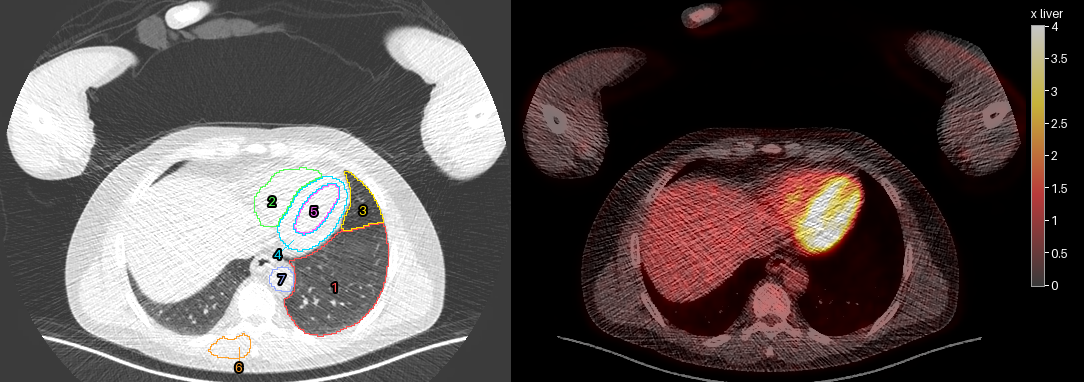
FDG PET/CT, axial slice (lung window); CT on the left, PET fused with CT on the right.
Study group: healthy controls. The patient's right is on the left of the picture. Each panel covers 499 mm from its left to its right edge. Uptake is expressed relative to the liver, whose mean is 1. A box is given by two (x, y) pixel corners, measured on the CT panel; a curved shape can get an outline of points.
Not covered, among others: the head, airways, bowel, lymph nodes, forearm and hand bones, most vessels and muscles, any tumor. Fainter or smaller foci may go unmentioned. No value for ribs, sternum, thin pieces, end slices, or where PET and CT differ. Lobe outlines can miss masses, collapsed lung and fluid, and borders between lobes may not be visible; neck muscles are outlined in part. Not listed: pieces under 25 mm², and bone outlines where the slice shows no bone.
Level of the lung bases and upper abdomen.
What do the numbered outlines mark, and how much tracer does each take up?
1: lower lobe of the left lung, about 0.2 x liver
2: right ventricle, about 1.6 x liver
3: upper lobe of the left lung, about 0.1 x liver
4: heart muscle, about 3.4 x liver
5: left ventricle, about 3.0 x liver
6: right paraspinal muscles, about 0.3 x liver
7: aorta, about 0.8 x liver
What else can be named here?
Liver: (128, 177)-(248, 299); here 1.0 times the whole liver's mean
Lower lobe of the right lung: (128, 257)-(253, 336); about 0.3 x liver
Middle lobe of the right lung: (155, 160)-(194, 180)
IVC: (231, 235)-(260, 257); about 0.9 x liver
Left paraspinal muscles: (260, 335)-(307, 358); about 0.3 x liver
Left humerus: (467, 100)-(494, 128); about 0.3 x liver
Right humerus: (27, 103)-(52, 134); about 0.2 x liver
Sternum: (247, 144)-(265, 152)
Vertebrae (parts of two levels): (239, 284)-(275, 318) and (227, 321)-(284, 338) and (253, 347)-(256, 354); about 0.8 x liver
Right ribs: (131, 173)-(155, 201) and (116, 233)-(124, 266) and (126, 295)-(149, 326) and (191, 335)-(215, 346)
Left ribs: (367, 178)-(384, 206) and (388, 244)-(396, 278) and (351, 303)-(383, 335) and (292, 329)-(315, 342)